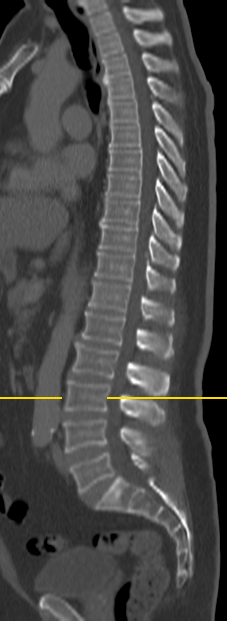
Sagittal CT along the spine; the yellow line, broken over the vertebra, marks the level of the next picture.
Level: L3.
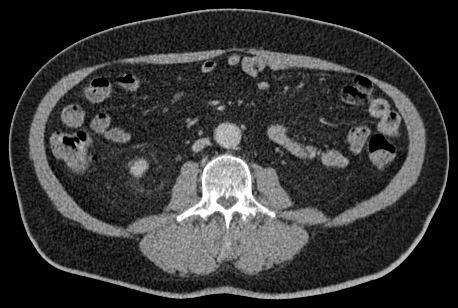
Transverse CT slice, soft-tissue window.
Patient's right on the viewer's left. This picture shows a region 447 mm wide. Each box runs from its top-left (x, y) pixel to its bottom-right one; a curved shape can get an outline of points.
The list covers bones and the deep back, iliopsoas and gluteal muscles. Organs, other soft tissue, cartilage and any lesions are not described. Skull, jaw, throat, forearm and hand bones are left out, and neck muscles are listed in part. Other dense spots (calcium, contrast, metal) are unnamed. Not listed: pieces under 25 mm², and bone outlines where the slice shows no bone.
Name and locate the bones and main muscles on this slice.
Labeled structures:
L3 vertebra: outline (223, 155) (239, 158) (245, 163) (253, 199) (275, 216) (259, 209) (253, 214) (234, 209) (226, 226) (223, 212) (214, 209) (205, 216) (193, 212) (177, 219) (202, 200) (203, 169)
Left deep back muscles: (234, 217) to (302, 269)
Right deep back muscles: (145, 220) to (222, 273)
Left psoas: (254, 166) to (288, 206)
Right psoas: (173, 163) to (198, 206)